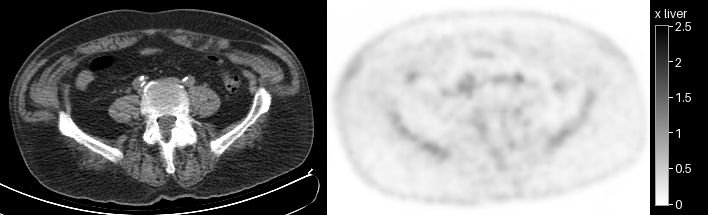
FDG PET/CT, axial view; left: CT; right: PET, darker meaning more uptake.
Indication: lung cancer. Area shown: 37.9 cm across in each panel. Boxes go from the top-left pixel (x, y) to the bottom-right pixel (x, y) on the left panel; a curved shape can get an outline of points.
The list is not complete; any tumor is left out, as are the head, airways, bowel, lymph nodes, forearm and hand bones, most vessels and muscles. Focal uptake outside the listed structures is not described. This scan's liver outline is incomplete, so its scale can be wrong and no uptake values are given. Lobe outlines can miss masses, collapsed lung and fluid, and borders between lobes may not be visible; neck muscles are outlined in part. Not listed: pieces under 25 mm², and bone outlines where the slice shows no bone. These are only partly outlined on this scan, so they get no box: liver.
Lower abdomen, at the iliac crests.
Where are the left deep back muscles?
At (176, 146) to (213, 183).
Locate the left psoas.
At (189, 87) to (217, 116).
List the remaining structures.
Right psoas: (111, 96) to (137, 122)
Right ilium: outline (63, 114) (68, 115) (86, 136) (116, 149) (121, 155) (111, 160) (64, 134) (59, 127) (60, 116)
Right deep back muscles: (123, 143) to (163, 182)
Right common iliac artery: (133, 75) to (146, 88)
Left ilium: outline (262, 89) (269, 98) (267, 110) (218, 153) (211, 143) (246, 119) (257, 92)
Vertebrae (parts of two levels): outline (182, 104) (186, 105) (188, 115) (200, 125) (193, 123) (190, 129) (179, 128) (183, 132) (176, 136) (170, 151) (174, 170) (168, 172) (166, 147) (163, 144) (171, 140) (172, 130) (177, 127) (177, 117) (172, 114) (158, 116) (155, 119) (158, 130) (152, 131) (146, 141) (143, 136) (149, 116) (147, 109) (177, 107) and (149, 131) to (160, 143) and (177, 137) to (188, 144) and (189, 137) to (194, 141)
Left common iliac vein: (164, 77) to (178, 82)
Right common iliac vein: (138, 87) to (142, 92)
Left gluteus medius: (233, 117) to (266, 151)
Left common iliac artery: (182, 76) to (194, 85)
Right gluteus medius: (68, 143) to (105, 168)